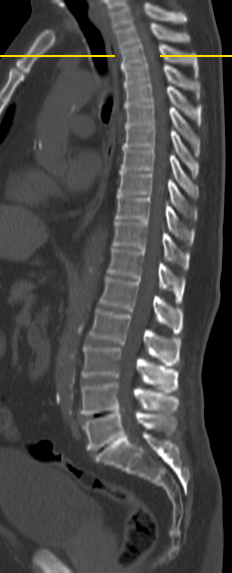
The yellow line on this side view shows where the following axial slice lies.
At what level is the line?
The line runs through the body of T3.
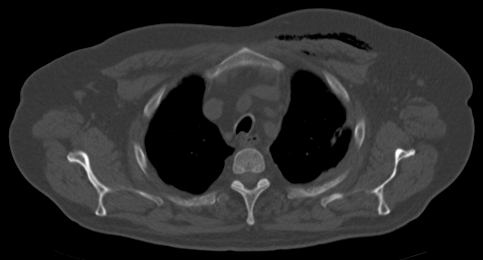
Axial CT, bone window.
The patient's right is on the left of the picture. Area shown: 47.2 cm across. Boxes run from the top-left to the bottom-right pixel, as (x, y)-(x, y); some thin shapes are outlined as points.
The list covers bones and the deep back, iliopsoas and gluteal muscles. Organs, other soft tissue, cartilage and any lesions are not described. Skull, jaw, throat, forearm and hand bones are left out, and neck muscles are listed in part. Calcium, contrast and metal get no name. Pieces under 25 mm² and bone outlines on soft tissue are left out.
On this slice:
- T3 vertebra: (233, 148)-(264, 173) and outline (266, 180) (268, 187) (256, 197) (252, 208) (253, 222) (249, 224) (246, 220) (248, 208) (245, 198) (231, 185) (241, 183) (246, 189) (253, 189) (257, 183) (264, 183)
- Part of T4: (217, 194)-(227, 200)
- Left 2nd rib: (326, 74)-(349, 100)
- Left 3rd rib: (354, 120)-(364, 148)
- Left 4th rib: outline (345, 174) (335, 185) (319, 193) (308, 196) (291, 195) (293, 190) (319, 188)
- Right 2nd rib: (143, 89)-(162, 117)
- Right 3rd rib: (134, 144)-(147, 176)
- Right 4th rib: (168, 193)-(214, 205)
- Sternum: (216, 48)-(274, 76)
- Left scapula: outline (399, 147) (413, 149) (414, 154) (397, 164) (394, 176) (384, 188) (384, 199) (389, 208) (386, 214) (379, 213) (379, 200) (375, 194) (336, 198) (323, 204) (324, 197) (338, 190) (373, 188) (384, 181) (392, 171) (394, 152)
- Right scapula: outline (76, 149) (87, 153) (94, 173) (104, 183) (112, 187) (120, 185) (121, 189) (139, 189) (157, 201) (139, 193) (109, 191) (102, 198) (105, 214) (96, 214) (97, 195) (85, 170) (67, 159) (68, 153)
- Left deep back muscles: (257, 194)-(290, 220)
- Right deep back muscles: (211, 195)-(244, 222)